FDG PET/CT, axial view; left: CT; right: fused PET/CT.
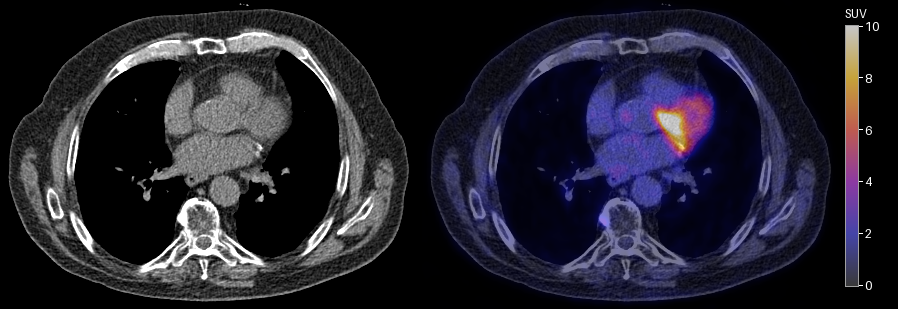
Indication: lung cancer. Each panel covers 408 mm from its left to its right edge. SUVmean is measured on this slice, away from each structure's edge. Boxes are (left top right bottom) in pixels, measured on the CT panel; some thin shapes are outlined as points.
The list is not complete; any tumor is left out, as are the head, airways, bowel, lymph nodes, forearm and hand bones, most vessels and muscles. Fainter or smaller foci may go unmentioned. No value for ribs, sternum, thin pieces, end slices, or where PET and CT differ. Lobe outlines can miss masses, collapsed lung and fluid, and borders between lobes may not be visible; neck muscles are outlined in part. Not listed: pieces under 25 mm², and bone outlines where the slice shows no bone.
Thoracic level.
Anatomy and uptake:
Left lower lobe: (235 131 339 256); SUVmean 0.5
Right lower lobe: (75 140 188 262); SUVmean 0.4
Right middle lobe: (81 60 179 148); SUVmean 0.4
Left upper lobe: (270 51 337 153); SUVmean 0.3
Myocardium: (236 93 289 147); SUVmean 5.4
Left atrium: (175 134 252 175); SUVmean 1.9
Right atrium: (161 86 192 135); SUVmean 1.8
Left ventricle: (235 113 240 127)
Right ventricle: (201 69 263 104); SUVmean 1.5
Aorta: (193 100 229 132) and (209 176 240 205); SUVmean 1.9
Left deep back muscles: (209 259 251 279); SUVmean 0.7
Right deep back muscles: (161 259 199 279); SUVmean 0.7
Left scapula: outline 368,199 371,200 372,206 367,215 354,222 343,232 338,233
Right scapula: (48 189 62 218); SUVmean 1.0
Sternum: (195 38 227 53)
Vertebrae (parts of two levels): (172 199 235 265) and (200 259 206 278); SUVmean 0.8
Right ribs: (106 62 125 81) and (67 128 77 176) and outline 72,213 88,231 92,240 92,252 94,253 90,252 83,240 79,238 73,225 and outline 182,233 183,243 169,262 162,267 140,271 142,266 163,253
Left ribs: outline 305,49 309,58 328,80 336,102 333,101 317,74 297,58 296,56 and (337 157 348 195) and (301 219 331 255) and outline 224,235 263,263 242,261 225,244